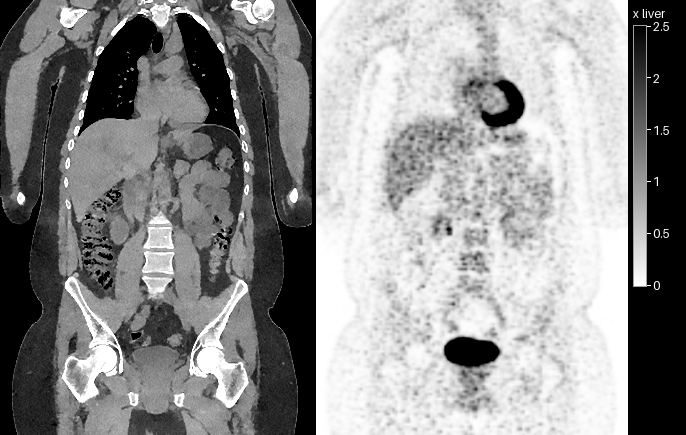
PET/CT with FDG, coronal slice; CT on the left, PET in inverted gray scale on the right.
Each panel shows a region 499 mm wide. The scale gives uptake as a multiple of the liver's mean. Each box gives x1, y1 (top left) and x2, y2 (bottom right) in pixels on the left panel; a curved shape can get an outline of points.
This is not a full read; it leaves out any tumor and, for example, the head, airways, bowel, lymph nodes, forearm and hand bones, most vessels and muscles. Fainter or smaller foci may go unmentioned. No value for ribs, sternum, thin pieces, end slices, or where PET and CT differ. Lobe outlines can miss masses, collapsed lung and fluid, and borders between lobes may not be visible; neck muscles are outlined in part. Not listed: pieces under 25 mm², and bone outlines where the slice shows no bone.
The plane lies in the middle of the trunk.
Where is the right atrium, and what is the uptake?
At x1=136 y1=87 x2=160 y2=120; about 0.8 x liver.
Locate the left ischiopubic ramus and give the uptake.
At x1=173 y1=391 x2=183 y2=405; about 0.4 x liver.
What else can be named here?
Lower lobe of the left lung: x1=221 y1=122 x2=238 y2=135
Left atrium: x1=154 y1=80 x2=182 y2=113; about 1.0 x liver
Portal or splenic vein: x1=174 y1=166 x2=179 y2=176
Right kidney: x1=110 y1=215 x2=120 y2=233
Heart muscle: outline 188,85 198,90 203,97 206,111 203,120 194,126 176,128 169,124 169,115 172,119 182,122 192,119 197,114 197,102 190,92 185,90 185,86; above the display maximum of 2.5 x liver
Right ribs: x1=140 y1=7 x2=149 y2=14 and x1=110 y1=20 x2=125 y2=35 and x1=96 y1=47 x2=103 y2=54 and x1=88 y1=71 x2=93 y2=80 and x1=82 y1=90 x2=87 y2=101 and x1=79 y1=111 x2=82 y2=118 and x1=74 y1=126 x2=79 y2=135 and x1=68 y1=140 x2=73 y2=149 and x1=65 y1=159 x2=68 y2=168 and x1=65 y1=177 x2=67 y2=186 and x1=65 y1=200 x2=70 y2=209
Upper lobe of the right lung: x1=88 y1=16 x2=155 y2=93; about 0.2 x liver
Left gluteus medius: x1=233 y1=296 x2=254 y2=355; about 0.3 x liver
Left gluteus minimus: x1=222 y1=307 x2=237 y2=359; about 0.6 x liver
Middle lobe of the right lung: x1=83 y1=81 x2=135 y2=121; about 0.2 x liver
Left humerus: x1=252 y1=0 x2=273 y2=19 and x1=290 y1=187 x2=296 y2=200; about 0.2 x liver
Left ribs: outline 176,7 179,7 180,9 184,7 191,14 199,17 208,27 208,29 204,28 204,26 200,24 187,11 172,11 171,13 173,14 171,14 171,12 and x1=216 y1=44 x2=223 y2=51 and x1=226 y1=69 x2=231 y2=78 and x1=230 y1=90 x2=234 y2=99 and x1=235 y1=109 x2=238 y2=118 and x1=239 y1=125 x2=243 y2=134 and x1=242 y1=141 x2=246 y2=151 and x1=244 y1=162 x2=248 y2=171 and x1=244 y1=186 x2=248 y2=194 and x1=239 y1=212 x2=243 y2=216
Right iliopsoas muscle: outline 139,230 142,232 143,261 140,267 138,288 135,290 132,303 126,314 121,317 114,329 110,329 88,305 82,295 80,286 85,287 99,299 114,299 119,255 127,240; about 0.2 x liver
Lower lobe of the right lung: x1=104 y1=112 x2=129 y2=116 and x1=79 y1=120 x2=93 y2=131
Left scapula: x1=232 y1=0 x2=256 y2=21; about 0.4 x liver
Left ventricle: x1=169 y1=91 x2=196 y2=121; about 1.8 x liver
Left iliac bone and acetabulum: outline 238,279 246,282 247,286 242,296 235,301 221,330 218,339 221,349 205,349 193,361 194,365 205,371 205,375 191,374 189,369 194,342 204,327 224,309 234,293; about 0.5 x liver
Right iliac vein: outline 141,285 144,287 142,290 142,300 135,307 128,321 124,321 124,315 126,315 130,309 136,290 139,289; about 0.7 x liver
Right iliac bone and acetabulum: outline 69,275 76,279 76,284 86,304 106,324 118,342 121,356 120,371 117,370 112,373 112,369 115,366 118,368 118,364 106,348 103,346 101,348 91,348 89,345 93,335 75,297 65,288 65,280; about 0.5 x liver
IVC: x1=136 y1=174 x2=148 y2=220 and x1=136 y1=115 x2=158 y2=131; about 0.9 x liver
Stomach with its contents: x1=180 y1=132 x2=211 y2=158; about 0.8 x liver
Right scapula: x1=60 y1=6 x2=86 y2=26; about 0.6 x liver
Right humerus: x1=18 y1=192 x2=23 y2=203
Vertebrae (parts of six levels): x1=138 y1=0 x2=151 y2=3 and x1=154 y1=2 x2=167 y2=8 and x1=151 y1=5 x2=169 y2=24 and x1=149 y1=215 x2=167 y2=221 and x1=144 y1=226 x2=172 y2=246 and x1=142 y1=251 x2=173 y2=273 and x1=142 y1=275 x2=170 y2=290; about 0.9 x liver
Pulmonary artery: x1=154 y1=55 x2=181 y2=73; about 0.8 x liver
Liver: x1=68 y1=117 x2=158 y2=220 and x1=172 y1=130 x2=188 y2=143; mean uptake on this slice 1.0 times the whole liver's mean
Right ischiopubic ramus: x1=128 y1=391 x2=137 y2=405
Left iliac vein: outline 166,286 170,287 182,307 189,321 189,329 183,328 178,307 172,303 166,303 162,299 161,294; about 0.6 x liver
Left iliopsoas muscle: x1=173 y1=231 x2=234 y2=330; about 0.2 x liver
Right gluteus minimus: x1=72 y1=301 x2=88 y2=355; about 0.5 x liver
Aorta: x1=156 y1=164 x2=170 y2=209 and x1=165 y1=39 x2=181 y2=51; about 0.7 x liver
Right gluteus medius: x1=54 y1=294 x2=76 y2=361; about 0.3 x liver
Upper lobe of the left lung: x1=178 y1=14 x2=235 y2=123; about 0.2 x liver
Right femur: x1=62 y1=345 x2=116 y2=401; about 0.2 x liver
Pancreas: x1=175 y1=159 x2=189 y2=174; about 0.6 x liver
Left femur: x1=197 y1=346 x2=247 y2=406; about 0.2 x liver
Bladder: x1=133 y1=345 x2=178 y2=365; peak above the display maximum of 2.5 x liver
Increased uptake in or close to the bladder lies at x1=128 y1=337 x2=182 y2=366; peak above the display maximum of 2.5 x liver. The bladder's area of uptake on PET is larger than its outline on the CT.